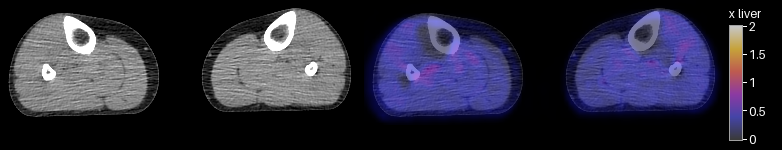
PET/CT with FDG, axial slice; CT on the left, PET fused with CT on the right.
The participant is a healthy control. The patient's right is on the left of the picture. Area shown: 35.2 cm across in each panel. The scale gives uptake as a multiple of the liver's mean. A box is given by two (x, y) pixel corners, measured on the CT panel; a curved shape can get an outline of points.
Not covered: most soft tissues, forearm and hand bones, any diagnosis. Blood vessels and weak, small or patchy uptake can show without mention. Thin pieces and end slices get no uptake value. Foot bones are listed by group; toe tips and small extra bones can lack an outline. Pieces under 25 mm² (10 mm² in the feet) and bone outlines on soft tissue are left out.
The slice passes through the lower legs.
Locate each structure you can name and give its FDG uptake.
[{"structure": "left fibula", "location": "(305, 62)-(317, 75)"}, {"structure": "right fibula", "location": "(42, 64)-(55, 80)"}, {"structure": "left tibia", "location": "(264, 11)-(296, 51)", "uptake": "mean uptake 0.1 times the liver's"}, {"structure": "right tibia", "location": "(63, 16)-(95, 54)", "uptake": "mean uptake 0.2 times the liver's"}]